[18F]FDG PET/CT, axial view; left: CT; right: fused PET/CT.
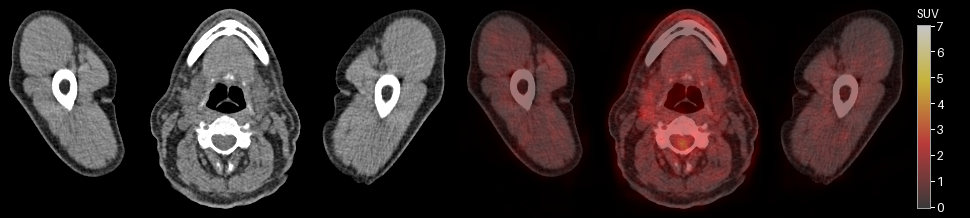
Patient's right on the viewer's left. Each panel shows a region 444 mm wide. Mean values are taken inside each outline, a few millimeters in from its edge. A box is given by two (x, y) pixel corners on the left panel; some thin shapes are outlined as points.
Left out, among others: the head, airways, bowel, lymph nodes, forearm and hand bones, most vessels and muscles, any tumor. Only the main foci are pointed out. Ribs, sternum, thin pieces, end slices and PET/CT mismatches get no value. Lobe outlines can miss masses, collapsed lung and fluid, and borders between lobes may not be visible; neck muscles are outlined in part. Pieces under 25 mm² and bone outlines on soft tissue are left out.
Level of the upper cervical spine.
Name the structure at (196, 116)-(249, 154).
Cervical vertebra, SUVmean about 1.9.
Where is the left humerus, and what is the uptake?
At (375, 72)-(399, 117); SUVmean about 0.9.
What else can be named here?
Right humerus: (52, 68)-(76, 110); SUVmean about 0.8